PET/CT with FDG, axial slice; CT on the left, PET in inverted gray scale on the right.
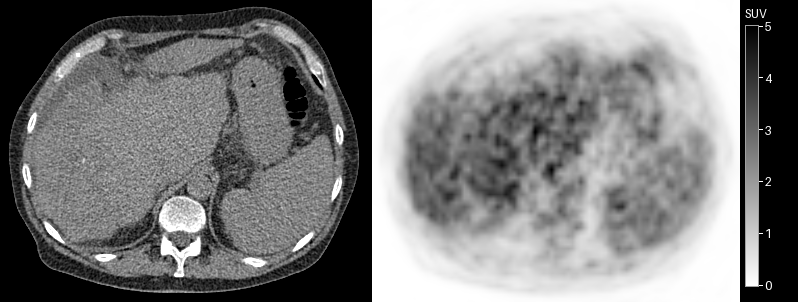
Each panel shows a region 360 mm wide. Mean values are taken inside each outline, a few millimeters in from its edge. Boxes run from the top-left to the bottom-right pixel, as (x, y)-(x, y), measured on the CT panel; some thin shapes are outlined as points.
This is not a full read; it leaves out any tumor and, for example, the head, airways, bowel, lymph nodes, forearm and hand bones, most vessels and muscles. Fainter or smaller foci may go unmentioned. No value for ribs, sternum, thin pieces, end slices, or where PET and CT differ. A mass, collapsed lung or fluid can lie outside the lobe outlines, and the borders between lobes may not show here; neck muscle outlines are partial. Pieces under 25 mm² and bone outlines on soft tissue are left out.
Abdominal level.
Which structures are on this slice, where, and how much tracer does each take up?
Gallbladder (82, 56)-(116, 81): SUVmean about 1.1. Liver (31, 37)-(242, 241): SUVmean about 2.6. The spleen is at (222, 134)-(333, 254), SUVmean about 2.4. Stomach (232, 57)-(292, 163): SUVmean about 2.3. Aorta, (186, 173)-(211, 198), SUVmean about 2.5. Inferior vena cava: (157, 174)-(168, 189). The left deep back muscles are at (186, 255)-(247, 278), SUVmean about 1.1. Right deep back muscles, (111, 251)-(173, 275), SUVmean about 0.9. Vertebrae (parts of two levels), (159, 196)-(204, 254) and (191, 236)-(199, 252) and outline (168, 247) (175, 247) (179, 251) (190, 247) (198, 253) (188, 255) (184, 259) (182, 275) (176, 275) (179, 267) (177, 259) (171, 254) (163, 254) (163, 250), SUVmean about 1.9. Right ribs at (28, 113)-(36, 130) and (23, 164)-(30, 186) and (43, 221)-(62, 241) and (94, 255)-(115, 260). Left ribs: (313, 65)-(325, 84) and (336, 124)-(342, 143) and (333, 176)-(341, 198) and (294, 233)-(313, 249) and (246, 258)-(265, 266).